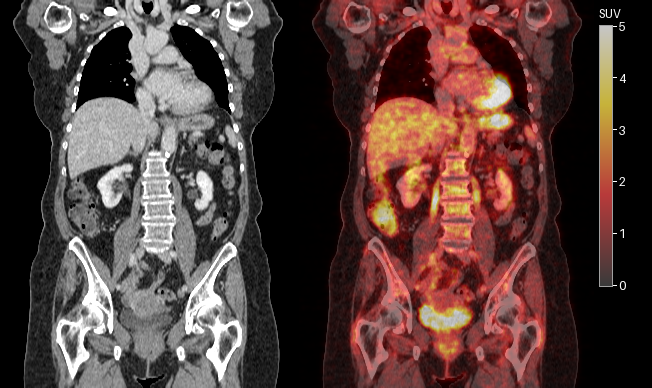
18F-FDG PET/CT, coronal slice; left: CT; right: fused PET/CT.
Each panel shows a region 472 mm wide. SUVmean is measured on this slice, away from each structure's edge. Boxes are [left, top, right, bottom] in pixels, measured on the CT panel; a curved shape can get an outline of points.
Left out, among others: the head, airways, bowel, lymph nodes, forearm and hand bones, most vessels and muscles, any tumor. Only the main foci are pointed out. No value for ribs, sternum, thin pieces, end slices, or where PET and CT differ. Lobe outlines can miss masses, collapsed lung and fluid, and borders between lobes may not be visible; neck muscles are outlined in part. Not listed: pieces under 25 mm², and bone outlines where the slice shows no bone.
The plane lies in the middle of the trunk.
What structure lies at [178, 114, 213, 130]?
Stomach, SUVmean 4.3, above the liver.
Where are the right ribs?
At [114, 21, 122, 27] and [100, 32, 104, 38] and [87, 45, 92, 51] and [82, 60, 85, 65] and [77, 73, 81, 81] and [74, 86, 77, 95] and [71, 103, 75, 111] and [67, 124, 70, 130] and [63, 142, 66, 149] and [62, 167, 64, 175].
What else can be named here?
Right thyroid lobe: [134, 0, 142, 14]
Spleen: [225, 126, 236, 147]; SUVmean 2.1, below the liver
Right clavicle: [104, 7, 115, 14]
Left hip bone around the acetabulum: outline 227,242 233,244 235,254 219,266 212,281 212,291 217,296 219,305 212,308 204,308 197,314 196,312 191,321 196,322 203,331 201,333 192,333 191,331 188,335 185,329 185,313 189,296 213,265 220,249; SUVmean 1.2
Left clavicle: [186, 6, 199, 12]
Left kidney: [194, 171, 212, 209]; SUVmean 2.4, similar to the liver
Left adrenal gland: [180, 146, 184, 155]
Left gluteus minimus: [214, 272, 229, 316]; SUVmean 0.9
Vertebrae (parts of six levels): [148, 150, 160, 155] and [143, 159, 168, 175] and [142, 180, 170, 198] and [143, 201, 174, 218] and [142, 223, 172, 243] and [147, 247, 163, 250]; SUVmean 2.7
Right humerus: [45, 2, 70, 33]; SUVmean 0.7
Left ribs: [178, 21, 186, 25] and [195, 28, 201, 35] and [211, 39, 215, 46] and [219, 52, 223, 59] and [225, 69, 228, 76] and [228, 84, 231, 91] and [229, 103, 233, 111] and [233, 124, 237, 132] and [238, 142, 240, 149] and [240, 165, 242, 171]
Right upper lobe: [82, 26, 130, 74]; SUVmean 0.5, well below the liver
Left iliac vein: [158, 251, 170, 263]; SUVmean 1.3, below the liver
Right inferior pubic (ischiopubic) ramus and ischium: [114, 347, 119, 359]
Right atrium: [137, 88, 152, 104]; SUVmean 0.9, well below the liver
Right middle lobe: [79, 71, 133, 93]; SUVmean 0.5, well below the liver
Right kidney: [97, 163, 132, 207]; SUVmean 2.2, similar to the liver
Pulmonary artery: [150, 47, 177, 63]; SUVmean 2.0, below the liver
Right scapula: [81, 15, 86, 20]
Right external iliac artery: [115, 283, 119, 288]
Left external iliac artery: [181, 285, 186, 290]
Inferior vena cava: [131, 97, 155, 153]; SUVmean 1.9, below the liver
Right iliopsoas: outline 137,180 139,184 138,235 132,254 124,269 116,277 113,286 108,288 91,260 89,251 109,268 112,267 115,236 120,225 129,215 133,187; SUVmean 1.1 away from the focus
Aorta: [144, 32, 167, 53] and [161, 127, 176, 153]; SUVmean 1.8, below the liver
Left inferior pubic (ischiopubic) ramus and ischium: [175, 347, 184, 361]
Right gluteus minimus: outline 78,261 85,266 88,288 85,297 81,300 75,312 69,318 63,318 65,313 76,303 82,290 82,277; SUVmean 0.9
Left femur: [196, 304, 240, 380]; SUVmean 0.7
Right gluteus medius: [57, 251, 77, 318]; SUVmean 0.9
Left humerus: [226, 0, 251, 27]; SUVmean 0.6
Right ilium and acetabulum: outline 74,236 80,238 97,275 110,294 111,333 108,331 98,333 96,328 102,322 106,323 105,317 101,316 95,308 82,303 89,290 89,279 86,266 75,251 68,248 70,240; SUVmean 1.3
Right femur: [56, 304, 103, 378]; SUVmean 0.7
Left gluteus medius: [225, 257, 242, 316]; SUVmean 1.1
Right iliac vein: [134, 246, 143, 258]
Right lower lobe: [76, 90, 134, 108]
Liver: [68, 97, 141, 179] and [147, 120, 157, 136]; SUVmean 2.5
Left atrium: [145, 69, 181, 102]; SUVmean 1.9, below the liver
Right external iliac vein: [120, 281, 125, 291]
Left upper lobe: outline 175,24 191,28 198,36 212,45 212,50 216,52 224,71 227,90 226,100 229,111 217,104 211,86 197,78 194,66 178,48 171,31; SUVmean 0.6, well below the liver
Left thyroid lobe: [150, 0, 158, 16]
Right adrenal gland: [129, 152, 137, 156]
Left iliac artery: [170, 251, 176, 258]
Left ventricle: [171, 81, 203, 108]; SUVmean 3.7, above the liver
Urinary bladder: [120, 311, 170, 327]; peak above SUV 5, the top of the scale
Left scapula: [212, 9, 218, 16] and [229, 24, 238, 31]
Myocardium: outline 189,73 207,84 210,88 210,100 201,110 193,113 176,113 170,110 169,105 180,109 188,109 199,103 204,96 204,92 199,85 193,81 184,80 185,75; SUVmean 4.2, above the liver
Pancreas: [188, 135, 198, 143]
Left external iliac vein: [178, 289, 183, 297]
Right iliac artery: [128, 255, 135, 265]
Left iliopsoas: outline 173,178 177,180 181,203 193,231 193,265 191,266 191,271 193,272 200,262 210,259 219,247 219,252 212,265 193,288 188,288 178,263 175,245 176,195 172,190; SUVmean 1.1 outside the focus
Focal uptake in the right psoas, at [133, 191, 138, 209]: peak above SUV 5, the top of the scale. Focal uptake in the left psoas, at [176, 197, 177, 200]: peak SUV 4.4 in this picture.
There is also increased uptake at [78, 206, 93, 222] (peak above SUV 5, the top of the scale), outside the named organs.